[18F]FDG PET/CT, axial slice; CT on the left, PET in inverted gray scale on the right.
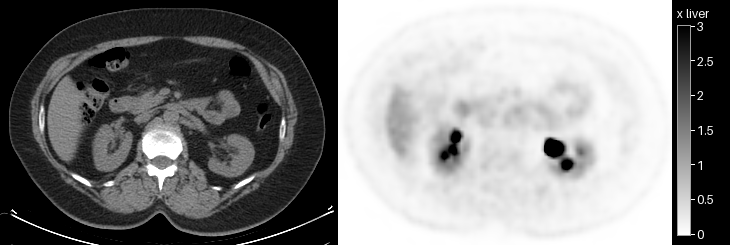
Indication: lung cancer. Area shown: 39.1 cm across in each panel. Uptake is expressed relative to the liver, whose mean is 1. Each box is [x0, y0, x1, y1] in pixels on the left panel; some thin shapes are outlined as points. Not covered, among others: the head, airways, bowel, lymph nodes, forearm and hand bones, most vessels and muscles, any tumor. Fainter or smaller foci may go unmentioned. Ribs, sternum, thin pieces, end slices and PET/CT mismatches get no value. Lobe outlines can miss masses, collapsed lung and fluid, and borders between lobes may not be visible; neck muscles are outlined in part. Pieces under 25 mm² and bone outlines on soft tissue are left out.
Abdomen.
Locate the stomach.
At [187, 59, 199, 64].
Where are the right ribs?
At [39, 113, 43, 129] and [72, 174, 89, 185] and [104, 182, 113, 185].
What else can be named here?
Left deep back muscles: [164, 177, 214, 215]; mean uptake 0.3 times the liver's
Right kidney: [94, 125, 132, 170]; mean uptake 1.6 times the liver's
Liver: [47, 75, 82, 161]; mean uptake on this slice 1.0 times the whole liver's mean
Left kidney: [208, 134, 254, 177]; mean uptake 1.2 times the liver's
Right deep back muscles: [104, 178, 156, 210]; mean uptake 0.3 times the liver's
Left rib: [235, 176, 253, 187]
Aorta: [163, 107, 178, 123]; mean uptake 0.7 times the liver's
Right psoas: [137, 150, 140, 158]
Pancreas: [131, 88, 163, 113]; mean uptake 0.6 times the liver's
Inferior vena cava: [136, 112, 148, 120]
Vertebra: [143, 135, 181, 158] and [148, 166, 174, 188]
Increased uptake in or close to the left kidney lies at [206, 138, 226, 157] and [222, 158, 235, 170]; highest among them: peak over 3 x liver, where the scale ends. Increased uptake in or close to the right kidney lies at [101, 130, 123, 161]; peak over 3 x liver, where the scale ends.